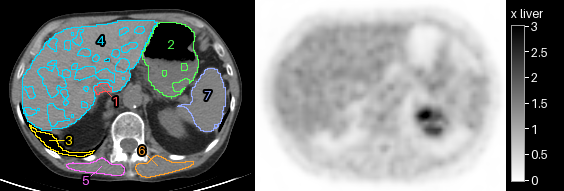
FDG PET/CT, axial slice; left: CT; right: PET, darker meaning more uptake.
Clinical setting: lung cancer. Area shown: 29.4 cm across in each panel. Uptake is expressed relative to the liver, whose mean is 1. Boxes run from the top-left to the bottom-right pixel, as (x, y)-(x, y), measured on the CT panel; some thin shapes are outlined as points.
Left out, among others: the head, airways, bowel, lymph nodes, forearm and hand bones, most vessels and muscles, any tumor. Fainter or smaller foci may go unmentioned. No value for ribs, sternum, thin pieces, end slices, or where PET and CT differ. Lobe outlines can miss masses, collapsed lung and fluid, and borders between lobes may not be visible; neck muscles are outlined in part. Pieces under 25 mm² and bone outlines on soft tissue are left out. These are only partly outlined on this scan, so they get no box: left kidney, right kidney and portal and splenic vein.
Level of the lung bases and upper abdomen.
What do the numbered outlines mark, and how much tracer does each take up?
1: inferior vena cava
2: stomach, mean uptake 0.5 times the liver's
3: right lower lobe
4: liver, mean uptake on this slice 1.0 times the whole liver's mean
5: right deep back muscles, mean uptake 0.6 times the liver's
6: left deep back muscles, mean uptake 0.6 times the liver's
7: spleen, mean uptake 0.8 times the liver's
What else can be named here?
Left adrenal gland: (154, 95)-(159, 98)
Right adrenal gland: (91, 95)-(98, 110)
Aorta: (123, 88)-(141, 106); mean uptake 0.9 times the liver's
Vertebrae (parts of two levels): (110, 112)-(161, 161) and (131, 153)-(140, 161) and (118, 154)-(126, 160); mean uptake 0.9 times the liver's
Right ribs: (17, 65)-(23, 77) and (17, 105)-(22, 122) and (45, 148)-(59, 158) and (83, 156)-(94, 160)
Left ribs: (227, 65)-(232, 74) and (231, 97)-(234, 109) and (206, 139)-(217, 150) and (170, 155)-(184, 159)
A focus of increased uptake lies in the lower chest or upper abdomen, left of the midline, at (162, 109)-(184, 120); peak over 3 x liver, where the scale ends. There is a focus of increased uptake in the lower chest or upper abdomen, left of the midline (peak uptake 2.3 times the liver's mean), at (171, 127)-(185, 133).